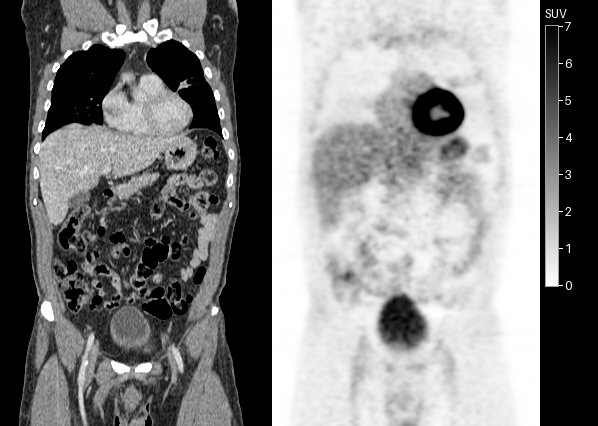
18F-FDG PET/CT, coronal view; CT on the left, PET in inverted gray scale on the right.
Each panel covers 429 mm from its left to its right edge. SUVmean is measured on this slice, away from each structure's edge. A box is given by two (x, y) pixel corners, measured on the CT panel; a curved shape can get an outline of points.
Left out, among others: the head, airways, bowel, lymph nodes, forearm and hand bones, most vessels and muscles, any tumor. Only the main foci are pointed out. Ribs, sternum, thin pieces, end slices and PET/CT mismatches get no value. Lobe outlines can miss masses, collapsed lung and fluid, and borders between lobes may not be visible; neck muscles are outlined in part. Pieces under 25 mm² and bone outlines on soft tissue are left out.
The plane lies in the middle of the trunk.
The urinary bladder is at (110, 312)-(149, 348), peak above SUV 7, the top of the scale. Gallbladder (68, 190)-(89, 207): SUVmean 1.6, below the liver. Liver (38, 124)-(180, 224): SUVmean 3.1. Left lower lobe at (208, 124)-(222, 136). Right middle lobe (42, 88)-(108, 136): SUVmean 0.8, well below the liver. The left upper lobe is at (147, 41)-(218, 128), SUVmean 0.8, well below the liver. Right upper lobe, (53, 45)-(124, 93), SUVmean 0.5, well below the liver. Pancreas, (117, 173)-(158, 198), SUVmean 2.1, below the liver. Stomach (164, 137)-(195, 168): SUVmean 3.9, above the liver. The myocardium is at (143, 90)-(191, 132), above SUV 7, the top of the scale. Right atrium, (101, 84)-(127, 128), SUVmean 2.4, below the liver. Left ventricle (156, 98)-(185, 128): above SUV 7, the top of the scale. Right ventricle (121, 101)-(151, 134): SUVmean 3.4, similar to the liver. Aorta: (123, 77)-(128, 80). Left external iliac or femoral artery at (172, 345)-(182, 371). Right external iliac or femoral artery at outline (90, 334) (93, 336) (93, 341) (87, 353) (83, 378) (79, 378) (82, 357) (84, 356) (86, 343). Left external iliac or femoral vein at (167, 351)-(175, 371). Right external iliac or femoral vein (86, 343)-(97, 374): SUVmean 1.6, below the liver. Portal and splenic vein: (101, 165)-(109, 174). Junction of the right ventricular outflow tract and the main pulmonary artery, (138, 75)-(164, 98), SUVmean 3.2, similar to the liver. The left iliopsoas is at (187, 321)-(202, 357), SUVmean 0.7. Right iliopsoas (56, 317)-(83, 369): SUVmean 0.7. Left pubic bone near the pubic tubercle at (135, 362)-(150, 371). The left ilium is at (212, 308)-(217, 312). Right ilium (41, 300)-(52, 320): SUVmean 1.2. The right pubic bone near the pubic tubercle is at (112, 360)-(128, 372), SUVmean 2.0. The left clavicle is at (143, 21)-(157, 37), SUVmean 1.6. The right clavicle is at (116, 24)-(125, 35). The sternum is at (118, 30)-(147, 44). Right ribs at (82, 41)-(90, 50) and (63, 51)-(71, 59) and (53, 64)-(58, 72) and (48, 81)-(52, 89) and (45, 101)-(50, 110) and (38, 122)-(44, 132) and (35, 143)-(38, 153) and (34, 167)-(37, 177). Left ribs at (161, 30)-(170, 38) and (182, 41)-(188, 46) and (195, 51)-(202, 59) and (205, 68)-(210, 78) and (214, 90)-(219, 100) and (218, 109)-(222, 119) and (222, 129)-(227, 138) and (228, 150)-(233, 159) and (227, 175)-(231, 185).
Increased uptake in or close to the urinary bladder lies at (107, 295)-(151, 346); peak above SUV 7, the top of the scale.
There is increased uptake outside the named organs at (73, 274)-(77, 279) (peak SUV 5.2 in this picture).